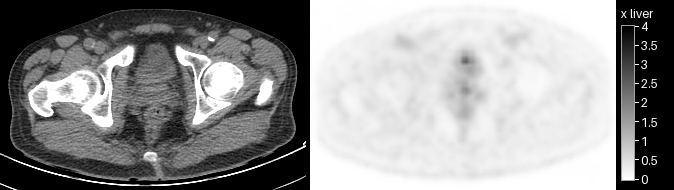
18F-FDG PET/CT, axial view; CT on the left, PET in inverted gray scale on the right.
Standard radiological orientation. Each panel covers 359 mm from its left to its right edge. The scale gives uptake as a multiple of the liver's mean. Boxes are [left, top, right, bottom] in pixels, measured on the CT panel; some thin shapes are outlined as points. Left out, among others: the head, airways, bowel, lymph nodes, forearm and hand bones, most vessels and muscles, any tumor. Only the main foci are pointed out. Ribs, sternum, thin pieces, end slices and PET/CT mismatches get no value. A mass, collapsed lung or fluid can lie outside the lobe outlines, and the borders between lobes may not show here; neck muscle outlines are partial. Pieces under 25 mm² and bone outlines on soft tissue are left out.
The slice passes through the pelvis.
Bladder [136, 44, 175, 84]: up to 2.4 x liver. Left femoral artery: [208, 31, 217, 41]. Right femoral artery at [84, 38, 94, 48]. Left femoral vein: [197, 36, 208, 48]. Right femoral vein at [94, 42, 105, 52]. Left gluteus maximus, [171, 110, 269, 166], about 0.3 x liver. Right gluteus maximus [34, 121, 131, 165]: about 0.3 x liver. Left iliopsoas muscle, [212, 36, 241, 57], about 0.3 x liver. The right iliopsoas muscle is at [65, 46, 88, 64], about 0.3 x liver. The left pelvic bone around the acetabulum is at outline 179,48 203,55 210,60 209,67 200,76 200,87 205,93 229,103 197,124 193,124 197,106 194,75 180,62, about 0.4 x liver. The right acetabulum, superior pubic ramus and ischium are at outline 127,47 130,48 131,61 127,65 118,66 111,75 111,124 106,127 98,125 81,109 105,90 98,67, about 0.5 x liver. Coccyx or lowest sacrum at [144, 152, 156, 160]. Left femur, [204, 61, 243, 101] and [258, 80, 271, 103], about 0.1 x liver. The right femur is at [29, 69, 100, 116], about 0.3 x liver.
On PET there is increased uptake at [152, 58, 158, 63], in or next to the bladder (up to 2.4 x liver).